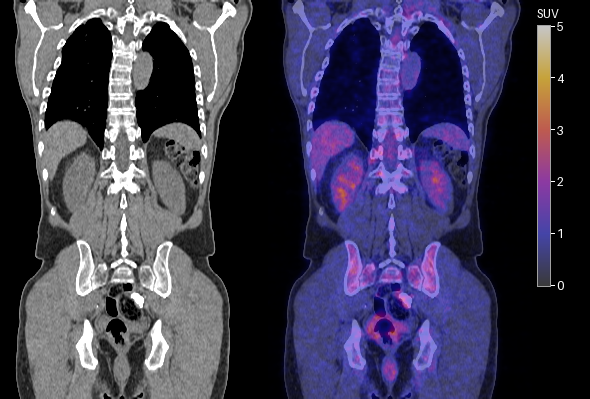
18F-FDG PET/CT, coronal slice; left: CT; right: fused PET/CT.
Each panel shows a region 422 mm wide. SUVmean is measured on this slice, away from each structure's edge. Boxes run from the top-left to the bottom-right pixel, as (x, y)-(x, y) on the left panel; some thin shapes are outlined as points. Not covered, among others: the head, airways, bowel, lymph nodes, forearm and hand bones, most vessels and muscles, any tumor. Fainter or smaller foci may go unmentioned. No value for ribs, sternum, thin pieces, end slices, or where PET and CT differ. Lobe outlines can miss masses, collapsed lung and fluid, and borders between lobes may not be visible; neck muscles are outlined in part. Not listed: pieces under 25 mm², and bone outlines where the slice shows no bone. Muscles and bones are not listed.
The plane lies in the back part of the trunk.
On this slice:
- Left kidney: (152, 161)-(184, 213); SUVmean about 1.6
- Right kidney: (63, 154)-(95, 209); SUVmean about 1.9
- Liver: (44, 122)-(86, 179); SUVmean about 1.7
- Left lower lobe: (135, 41)-(200, 141); SUVmean about 0.4
- Right lower lobe: (44, 56)-(111, 149); SUVmean about 0.5
- Left upper lobe: (144, 22)-(189, 55); SUVmean about 0.4
- Right upper lobe: (53, 19)-(111, 81); SUVmean about 0.4
- Spleen: (154, 124)-(200, 149); SUVmean about 1.4
- Aorta: (133, 51)-(151, 91); SUVmean about 1.1